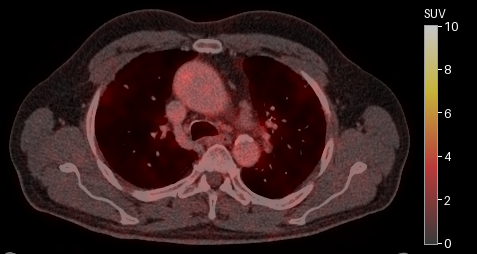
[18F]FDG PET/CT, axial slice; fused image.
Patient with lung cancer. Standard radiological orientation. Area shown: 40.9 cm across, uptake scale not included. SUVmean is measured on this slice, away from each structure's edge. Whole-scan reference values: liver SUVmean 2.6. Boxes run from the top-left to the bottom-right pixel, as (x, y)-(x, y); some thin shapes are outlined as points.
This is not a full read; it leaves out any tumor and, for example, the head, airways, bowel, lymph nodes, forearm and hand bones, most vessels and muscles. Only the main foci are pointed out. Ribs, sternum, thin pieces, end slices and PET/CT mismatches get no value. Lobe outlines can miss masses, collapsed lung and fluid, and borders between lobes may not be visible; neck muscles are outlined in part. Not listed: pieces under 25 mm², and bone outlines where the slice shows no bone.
Thoracic level.
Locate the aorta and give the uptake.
At (175, 62)-(226, 114) and (233, 137)-(259, 165); SUVmean 2.0, below the liver.
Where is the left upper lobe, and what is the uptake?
At (244, 57)-(325, 173); SUVmean 0.9, well below the liver.
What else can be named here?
Left ribs: (303, 74)-(329, 114) and (318, 142)-(331, 176) and outline (237, 169) (241, 182) (265, 199) (280, 200) (307, 186) (311, 185) (311, 188) (291, 207) (269, 207) (250, 201) (235, 188) (232, 175)
Left lower lobe: (243, 154)-(306, 196); SUVmean 0.9, well below the liver
Left deep back muscles: (218, 197)-(246, 221); SUVmean 1.0
Right upper lobe: (95, 51)-(195, 188); SUVmean 0.9, well below the liver
Vertebrae (parts of two levels): (200, 145)-(235, 173) and (180, 175)-(208, 198) and (221, 178)-(248, 204) and (209, 192)-(215, 218); SUVmean 1.6
Left scapula: outline (357, 162) (365, 165) (364, 170) (354, 174) (341, 193) (310, 211) (303, 223) (291, 221) (338, 193) (345, 186) (350, 170)
Sternum: (194, 39)-(221, 51)
Right scapula: outline (65, 163) (75, 166) (81, 184) (91, 194) (109, 200) (136, 221) (122, 222) (119, 211) (113, 205) (89, 195) (79, 185) (75, 173) (60, 169) (60, 166)
Right deep back muscles: (175, 194)-(206, 218); SUVmean 1.0
Right ribs: (87, 94)-(97, 151) and (98, 160)-(122, 188) and outline (196, 165) (199, 167) (197, 178) (174, 195) (141, 199) (135, 194) (173, 185) (189, 176)